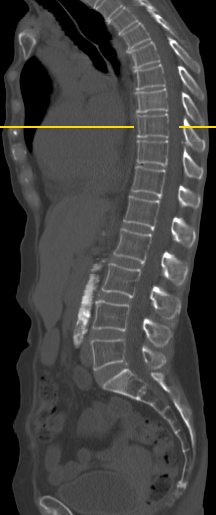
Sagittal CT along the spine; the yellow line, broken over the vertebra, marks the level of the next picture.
Level: T10.
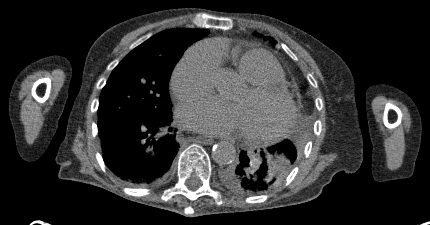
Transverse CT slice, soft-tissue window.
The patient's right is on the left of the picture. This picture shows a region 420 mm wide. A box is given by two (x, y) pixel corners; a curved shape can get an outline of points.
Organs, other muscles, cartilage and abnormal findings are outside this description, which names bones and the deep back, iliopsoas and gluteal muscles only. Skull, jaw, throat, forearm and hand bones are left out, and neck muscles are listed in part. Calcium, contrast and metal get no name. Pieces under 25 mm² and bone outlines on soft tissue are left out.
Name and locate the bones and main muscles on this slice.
Part of T9: (184, 207)-(193, 213). T10 at (161, 145)-(222, 204). The left rib 4 is at (281, 45)-(297, 59). Left rib 5: (308, 74)-(316, 87). Left rib 6: (315, 99)-(322, 110). The left rib 7 is at (314, 120)-(320, 135). Left rib 8 at (304, 142)-(311, 156). Left rib 9 at (286, 168)-(296, 184). Left rib 10: (246, 196)-(265, 203). Right rib 4 at (129, 34)-(150, 47). Right rib 5 at (107, 60)-(117, 69). Right rib 6: (97, 79)-(105, 89). Right rib 7 at (91, 100)-(97, 112). Right rib 8: (92, 124)-(97, 136). Right rib 9 at (97, 154)-(105, 172). Right rib 10 at (126, 188)-(150, 195). Sternum at (200, 15)-(231, 29). The left humerus is at (383, 103)-(401, 128). Right humerus: (32, 78)-(50, 102). The left paraspinal muscles are at (197, 199)-(220, 212) and (224, 201)-(236, 206). Right paraspinal muscles: (166, 196)-(185, 209).